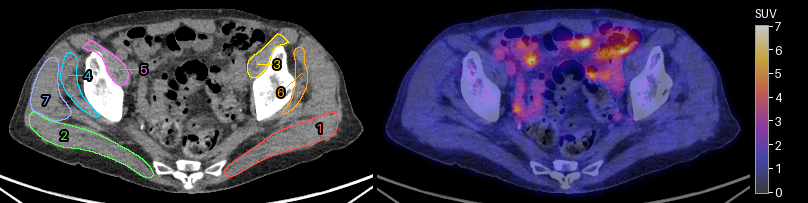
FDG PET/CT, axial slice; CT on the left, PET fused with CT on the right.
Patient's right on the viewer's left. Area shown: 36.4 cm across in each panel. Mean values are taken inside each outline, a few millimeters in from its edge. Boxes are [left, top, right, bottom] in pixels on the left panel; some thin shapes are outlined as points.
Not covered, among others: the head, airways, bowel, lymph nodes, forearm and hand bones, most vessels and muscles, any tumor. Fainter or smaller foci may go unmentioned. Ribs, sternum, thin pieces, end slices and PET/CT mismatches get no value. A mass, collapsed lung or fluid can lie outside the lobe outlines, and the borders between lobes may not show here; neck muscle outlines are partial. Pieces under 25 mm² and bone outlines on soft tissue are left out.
Pelvic level.
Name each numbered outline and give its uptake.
1: left gluteus maximus, mean SUV 1.2
2: right gluteus maximus, mean SUV 1.2
3: left iliopsoas muscle, mean SUV 1.2
4: right gluteus minimus, mean SUV 1.2
5: right iliopsoas muscle, mean SUV 1.2
6: left gluteus minimus, mean SUV 1.2
7: right gluteus medius, mean SUV 1.1
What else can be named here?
Left external iliac artery: [237, 58, 245, 80]
Right external iliac artery: [118, 51, 126, 59]
Left external iliac vein: [233, 73, 244, 90]
Right external iliac vein: [128, 62, 137, 75]
Left gluteus medius: [282, 46, 335, 122]; mean SUV 1.1
Left iliac bone: [253, 47, 294, 119]; mean SUV 1.2
Right iliac bone: [83, 52, 122, 121]; mean SUV 1.5
Sacrum: [154, 160, 224, 188]; mean SUV 1.1
Further areas of uptake in the abdomen or pelvis: [202, 39, 213, 46] and [150, 56, 157, 63]; highest among them: peak above the display maximum of SUV 7.